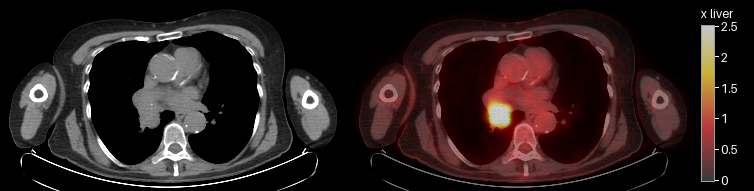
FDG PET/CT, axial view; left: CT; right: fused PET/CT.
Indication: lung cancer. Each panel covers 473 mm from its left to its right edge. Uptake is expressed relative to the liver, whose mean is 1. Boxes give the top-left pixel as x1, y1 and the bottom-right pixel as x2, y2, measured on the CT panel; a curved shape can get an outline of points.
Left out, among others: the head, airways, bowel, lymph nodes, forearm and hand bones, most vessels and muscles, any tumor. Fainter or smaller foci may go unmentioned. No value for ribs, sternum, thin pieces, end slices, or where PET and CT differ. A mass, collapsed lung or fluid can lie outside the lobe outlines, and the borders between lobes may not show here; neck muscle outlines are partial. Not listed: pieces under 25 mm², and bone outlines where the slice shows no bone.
Chest.
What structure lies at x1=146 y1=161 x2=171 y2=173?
Right deep back muscles, mean uptake 0.4 times the liver's.
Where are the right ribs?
At x1=92 y1=49 x2=101 y2=56 and x1=86 y1=65 x2=90 y2=73 and x1=84 y1=81 x2=88 y2=92 and x1=87 y1=104 x2=90 y2=118 and x1=98 y1=138 x2=123 y2=166.
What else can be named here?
Right humerus: x1=30 y1=84 x2=47 y2=101; mean uptake 0.3 times the liver's
Left humerus: x1=302 y1=90 x2=317 y2=108; mean uptake 0.2 times the liver's
Right lower lobe: x1=98 y1=110 x2=174 y2=163; mean uptake 0.2 times the liver's
Left atrium: x1=164 y1=89 x2=195 y2=109; mean uptake 0.8 times the liver's
Left upper lobe: x1=176 y1=32 x2=256 y2=102; mean uptake 0.1 times the liver's
Left ribs: x1=226 y1=35 x2=237 y2=39 and x1=246 y1=47 x2=253 y2=55 and x1=254 y1=64 x2=260 y2=74 and x1=257 y1=84 x2=262 y2=97 and x1=252 y1=114 x2=258 y2=136
Right upper lobe: x1=88 y1=40 x2=167 y2=131; mean uptake 0.2 times the liver's
Junction of the right ventricular outflow tract and the main pulmonary artery: x1=174 y1=48 x2=197 y2=73
Left deep back muscles: x1=179 y1=161 x2=204 y2=172; mean uptake 0.3 times the liver's
Aorta: x1=150 y1=56 x2=175 y2=81 and x1=185 y1=112 x2=206 y2=133; mean uptake 0.7 times the liver's
Vertebrae (parts of two levels): x1=152 y1=124 x2=193 y2=163 and x1=173 y1=163 x2=177 y2=175; mean uptake 0.8 times the liver's
Left lower lobe: x1=189 y1=82 x2=258 y2=162; mean uptake 0.2 times the liver's
Right middle lobe: x1=117 y1=94 x2=136 y2=120
Sternum: x1=156 y1=31 x2=181 y2=40
A focus of increased uptake lies in the chest, right of the midline, next to the right lower lobe, at x1=137 y1=101 x2=161 y2=127; peak above 2.5 times the liver's mean, the top of the scale.